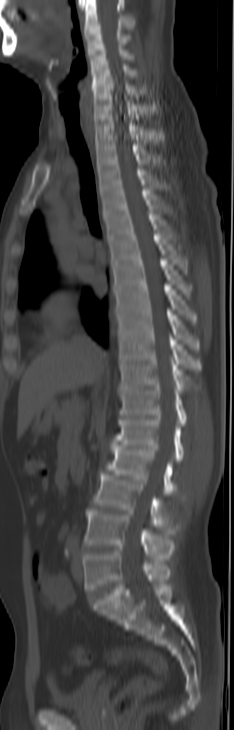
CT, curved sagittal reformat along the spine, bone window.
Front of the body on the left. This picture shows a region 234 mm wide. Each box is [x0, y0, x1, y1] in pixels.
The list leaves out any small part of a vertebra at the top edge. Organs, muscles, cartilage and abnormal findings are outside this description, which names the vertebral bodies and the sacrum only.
[{"structure": "C2", "location": "[84, 0, 100, 39] (cut by the top edge)"}, {"structure": "C3", "location": "[88, 38, 102, 51]"}, {"structure": "C4", "location": "[91, 55, 105, 69]"}, {"structure": "C5", "location": "[92, 70, 111, 84]"}, {"structure": "C6", "location": "[94, 85, 111, 99]"}, {"structure": "C7", "location": "[94, 105, 111, 119]"}, {"structure": "T1", "location": "[95, 124, 114, 141]"}, {"structure": "T2", "location": "[97, 145, 117, 164]"}, {"structure": "T3", "location": "[98, 169, 120, 189]"}, {"structure": "T4", "location": "[102, 190, 125, 211]"}, {"structure": "T5", "location": "[105, 210, 132, 235]"}, {"structure": "T6", "location": "[110, 239, 139, 259]"}, {"structure": "T7", "location": "[113, 263, 145, 284]"}, {"structure": "T8", "location": "[116, 285, 150, 309]"}, {"structure": "T9", "location": "[119, 310, 152, 334]"}, {"structure": "T10", "location": "[119, 338, 155, 359]"}, {"structure": "T11", "location": "[121, 365, 157, 386]"}, {"structure": "T12", "location": "[122, 390, 159, 414]"}, {"structure": "L1", "location": "[121, 420, 158, 445]"}, {"structure": "L2", "location": "[113, 448, 152, 479]"}, {"structure": "L3", "location": "[96, 475, 141, 509]"}, {"structure": "L4", "location": "[85, 510, 128, 544]"}, {"structure": "L5", "location": "[83, 555, 122, 589]"}, {"structure": "sacrum and coccyx", "location": "[94, 585, 199, 719]"}]